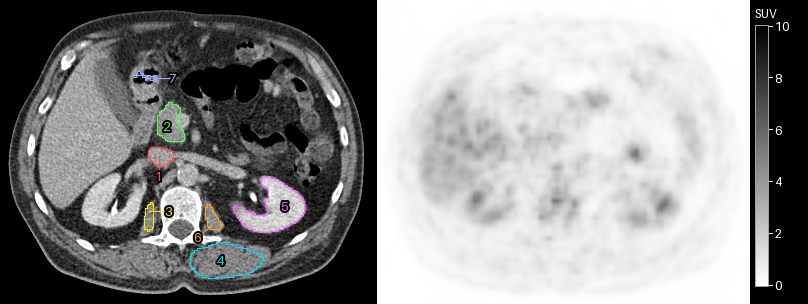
FDG PET/CT, transverse slice; CT on the left, PET in inverted gray scale on the right.
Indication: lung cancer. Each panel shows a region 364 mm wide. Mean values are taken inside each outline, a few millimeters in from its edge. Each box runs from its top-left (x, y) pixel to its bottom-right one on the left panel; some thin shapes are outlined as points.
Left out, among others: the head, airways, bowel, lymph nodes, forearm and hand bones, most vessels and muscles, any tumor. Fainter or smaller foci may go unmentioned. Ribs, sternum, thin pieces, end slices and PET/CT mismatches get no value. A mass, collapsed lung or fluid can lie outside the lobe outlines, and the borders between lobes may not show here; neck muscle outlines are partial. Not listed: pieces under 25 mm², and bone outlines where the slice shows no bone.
Abdomen.
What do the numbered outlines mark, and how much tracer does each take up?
1: IVC, mean SUV 1.7
2: pancreas, mean SUV 1.6
3: right psoas muscle
4: left paraspinal muscles, mean SUV 0.8
5: left kidney, mean SUV 2.6
6: left psoas muscle
7: stomach with its contents
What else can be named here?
Gallbladder: (94, 56) to (133, 120); mean SUV 0.8
Right kidney: (82, 173) to (144, 227); mean SUV 2.7
Liver: (39, 51) to (130, 207); mean SUV 2.5
Aorta: (177, 164) to (198, 184); mean SUV 1.7
Right paraspinal muscles: (100, 245) to (176, 275); mean SUV 0.8
Vertebra: (142, 187) to (220, 245); mean SUV 2.6
Right ribs: (62, 62) to (67, 67) and (39, 98) to (50, 112) and (28, 135) to (33, 154) and (36, 193) to (46, 212) and (76, 239) to (92, 249)
Left ribs: (327, 90) to (338, 104) and (341, 127) to (347, 144) and (333, 182) to (341, 201) and (291, 232) to (306, 243)
On PET there is increased uptake at (280, 198) to (291, 211), in or next to the left kidney (SUV up to 5.5 here). Increased uptake in or close to the right kidney lies at (95, 192) to (104, 204); SUV up to 5.1 here.
There is increased uptake outside the named organs at (254, 149) to (261, 158) (SUV up to 5.2 here).